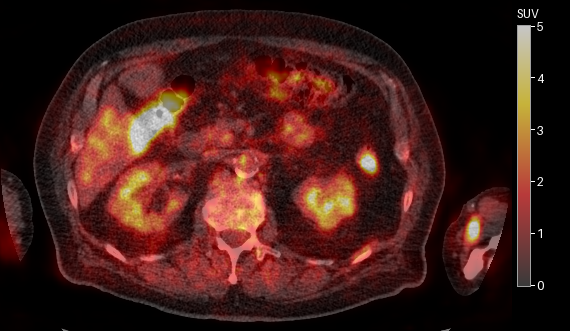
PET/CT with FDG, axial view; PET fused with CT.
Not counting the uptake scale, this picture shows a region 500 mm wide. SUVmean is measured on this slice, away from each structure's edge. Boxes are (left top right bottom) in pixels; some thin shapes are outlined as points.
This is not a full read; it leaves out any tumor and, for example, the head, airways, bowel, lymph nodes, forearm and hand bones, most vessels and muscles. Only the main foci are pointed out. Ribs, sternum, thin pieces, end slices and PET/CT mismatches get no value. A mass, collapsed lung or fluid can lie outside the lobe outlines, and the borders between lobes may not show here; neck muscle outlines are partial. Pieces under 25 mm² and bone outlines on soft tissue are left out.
The slice passes through the abdomen.
[{"structure": "left kidney", "location": "(292 175 356 227)", "uptake": "SUVmean about 2.8"}, {"structure": "right kidney", "location": "(106 162 188 232)", "uptake": "SUVmean about 2.7"}, {"structure": "liver", "location": "(75 85 145 206) and (118 64 162 97)", "uptake": "SUVmean about 1.8"}, {"structure": "pancreas", "location": "(203 118 233 146)", "uptake": "SUVmean about 1.7"}, {"structure": "aorta", "location": "(234 150 259 175)", "uptake": "SUVmean about 2.0"}, {"structure": "inferior vena cava", "location": "(203 150 225 160)"}, {"structure": "left deep back muscles", "location": "(240 256 319 298)", "uptake": "SUVmean about 1.1"}, {"structure": "right deep back muscles", "location": "(146 255 227 295)", "uptake": "SUVmean about 1.2"}, {"structure": "left psoas", "location": "(268 228 271 235)"}, {"structure": "right psoas", "location": "(194 216 203 235)"}, {"structure": "left humerus", "location": "outline 498,234 496,247 484,255 482,267 473,277 468,278 464,269 472,251 484,247", "uptake": "SUVmean about 1.1"}, {"structure": "vertebra", "location": "outline 243,196 262,199 263,220 254,230 254,238 279,255 264,252 258,260 254,244 250,249 243,249 234,264 236,281 231,283 231,256 218,247 218,239 236,248 250,239 252,233 242,227 215,229 204,218 203,208 211,201 227,202 228,198 236,201", "uptake": "SUVmean about 2.5"}, {"structure": "right ribs", "location": "(71 137 80 148) and (67 181 76 206) and (105 244 123 259) and (140 256 158 260)"}, {"structure": "left ribs", "location": "(398 154 406 158) and (405 190 411 208) and (355 250 370 261) and (312 260 333 264)"}]
On PET there is increased uptake at (308 192 315 203), (324 202 332 212) and (339 198 348 206), in or next to the left kidney (highest among them: peak over SUV 5, where the scale ends). On PET there is increased uptake at (122 189 129 195), in or next to the right kidney (peak SUV 4.6 in this picture).
Focal uptake at the level of the abdomen, 23 cm left of the midline, at (469 221 478 238): peak over SUV 5, where the scale ends.
There is increased uptake at (129 98 178 152) and (361 155 375 171) (highest among them: peak over SUV 5, where the scale ends).